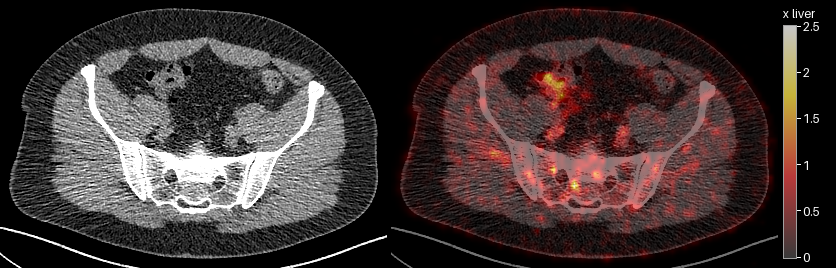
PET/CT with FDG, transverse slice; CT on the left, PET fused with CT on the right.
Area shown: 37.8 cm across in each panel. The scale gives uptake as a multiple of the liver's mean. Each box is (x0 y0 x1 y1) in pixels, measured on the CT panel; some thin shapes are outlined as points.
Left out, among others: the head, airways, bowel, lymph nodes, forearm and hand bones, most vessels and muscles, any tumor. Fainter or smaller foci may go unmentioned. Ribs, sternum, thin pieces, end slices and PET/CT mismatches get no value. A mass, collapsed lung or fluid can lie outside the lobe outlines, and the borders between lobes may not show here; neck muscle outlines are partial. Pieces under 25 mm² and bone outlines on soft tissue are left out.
The slice passes through the pelvis.
| Structure | Location | Uptake |
|---|---|---|
| right iliac artery | (158 102 167 111) | - |
| left iliac vein | (229 126 241 140) | - |
| right iliac vein | (158 112 170 128) | - |
| left paraspinal muscles | (209 212 222 218) | - |
| right paraspinal muscles | (158 206 182 218) | - |
| left gluteus maximus | (240 169 339 228) | about 0.2 x liver |
| right gluteus maximus | (54 147 150 223) | about 0.2 x liver |
| left gluteus medius | (272 99 342 185) | about 0.3 x liver |
| right gluteus medius | (52 87 120 172) | about 0.4 x liver |
| right gluteus minimus | (77 81 93 121) | - |
| left iliopsoas muscle | (235 87 307 148) | about 0.2 x liver |
| right iliopsoas muscle | (95 78 159 138) | about 0.2 x liver |
| left iliac bone | outline 311,81 321,84 324,92 314,107 310,126 277,156 262,194 251,206 242,208 240,199 245,194 245,184 254,161 252,155 276,149 299,131 308,114 | about 0.5 x liver |
| right iliac bone | outline 89,64 94,66 94,97 100,114 121,136 141,146 141,169 147,187 144,198 132,191 121,165 117,144 89,109 88,84 81,75 81,69 | about 0.4 x liver |
| sacrum | (140 142 253 214) | about 0.5 x liver |